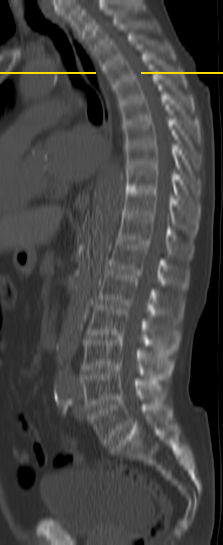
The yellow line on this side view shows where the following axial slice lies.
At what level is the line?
The line runs through the body of T4.
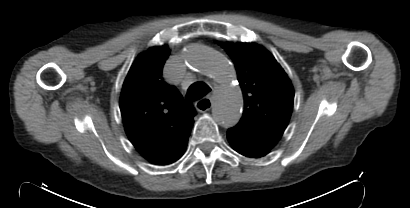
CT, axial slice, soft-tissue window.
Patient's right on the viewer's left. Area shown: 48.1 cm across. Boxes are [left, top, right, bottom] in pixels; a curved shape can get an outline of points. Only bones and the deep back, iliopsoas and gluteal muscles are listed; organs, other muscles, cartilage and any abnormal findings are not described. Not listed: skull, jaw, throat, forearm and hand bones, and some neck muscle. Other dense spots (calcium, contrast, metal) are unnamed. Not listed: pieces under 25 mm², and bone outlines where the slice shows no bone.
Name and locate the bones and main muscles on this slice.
T4 vertebra at [193, 116, 220, 143] and [200, 157, 216, 183]. Part of T5 at [210, 147, 237, 166] and outline 196,149 203,154 204,158 200,157 185,171 180,172 179,170 181,166 194,155. Left 1st rib at [246, 33, 256, 41]. Left 2nd rib at [272, 48, 291, 75]. The left 3rd rib is at [294, 94, 298, 109]. The left 4th rib is at [284, 124, 294, 139]. Left 5th rib at outline 222,141 234,152 254,159 259,159 272,152 279,154 273,161 257,165 228,153 222,147. Right 2nd rib at [116, 56, 132, 90]. Right 3rd rib: [114, 107, 120, 123]. The right 4th rib is at [121, 138, 132, 152]. Right 5th rib: outline 190,144 192,144 191,154 173,172 152,174 141,167 146,166 143,164 170,165 181,159. The sternum is at [173, 19, 229, 39]. The left humerus is at [342, 41, 370, 70]. Right humerus at [37, 63, 66, 89]. Left scapula: outline 324,99 328,102 335,102 333,112 323,113 319,117 300,152 284,164 282,159 294,153 307,137. The right scapula is at outline 86,115 106,150 112,156 134,167 136,173 114,162 89,128 82,131 77,128 75,118 82,119. Left deep back muscles at [213, 163, 237, 179]. Right deep back muscles: [182, 164, 204, 181].